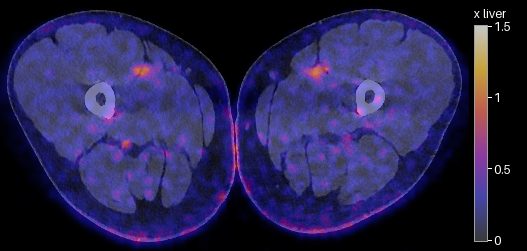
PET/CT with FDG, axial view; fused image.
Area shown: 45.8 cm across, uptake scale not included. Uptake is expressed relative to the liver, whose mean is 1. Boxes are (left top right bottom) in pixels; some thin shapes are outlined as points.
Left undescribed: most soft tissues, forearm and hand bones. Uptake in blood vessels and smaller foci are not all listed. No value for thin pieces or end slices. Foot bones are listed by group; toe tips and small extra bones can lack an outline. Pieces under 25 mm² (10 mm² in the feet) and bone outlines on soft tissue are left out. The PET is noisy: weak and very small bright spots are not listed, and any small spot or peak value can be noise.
Thigh level.
Structures:
- Left femur: (356 77 384 115); mean uptake 0.2 times the liver's
- Right femur: (84 80 114 118); mean uptake 0.2 times the liver's